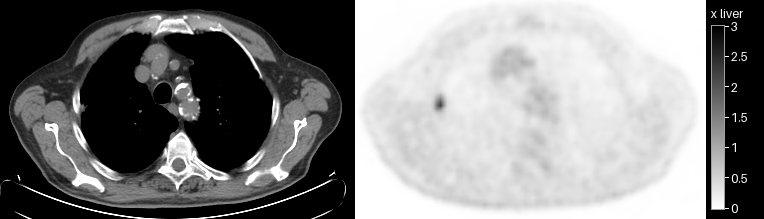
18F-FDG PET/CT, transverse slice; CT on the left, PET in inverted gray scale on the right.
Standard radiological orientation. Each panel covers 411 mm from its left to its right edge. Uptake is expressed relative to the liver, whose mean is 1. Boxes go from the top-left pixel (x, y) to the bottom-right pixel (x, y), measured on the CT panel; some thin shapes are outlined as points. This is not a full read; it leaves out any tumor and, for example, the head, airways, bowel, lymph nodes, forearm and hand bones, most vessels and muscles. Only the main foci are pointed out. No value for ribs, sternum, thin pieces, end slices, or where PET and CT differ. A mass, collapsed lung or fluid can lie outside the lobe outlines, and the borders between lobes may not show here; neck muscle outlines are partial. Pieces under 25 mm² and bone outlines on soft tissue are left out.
Thoracic level.
Left lower lobe at (199, 151) to (247, 170). The left upper lobe is at (167, 32) to (271, 157), mean uptake 0.2 times the liver's. Right upper lobe (80, 35) to (176, 172): mean uptake 0.3 times the liver's. Aorta at (184, 99) to (195, 111). Left deep back muscles, (183, 177) to (207, 192), mean uptake 0.4 times the liver's. Right deep back muscles, (144, 176) to (173, 192), mean uptake 0.4 times the liver's. The left scapula is at outline (304, 118) (306, 123) (298, 131) (294, 146) (282, 160) (287, 176) (278, 179) (271, 172) (264, 172) (247, 183) (246, 179) (251, 173) (268, 168) (281, 159) (294, 140) (294, 122). The right scapula is at outline (53, 123) (58, 128) (57, 141) (61, 150) (74, 160) (82, 173) (98, 178) (104, 187) (103, 190) (89, 182) (78, 185) (72, 183) (75, 168) (58, 150) (53, 132) (45, 127) (46, 124). The sternum is at (155, 19) to (192, 34). The vertebrae (parts of two levels) are at (169, 133) to (192, 150) and outline (169, 146) (181, 151) (188, 150) (189, 160) (208, 179) (192, 174) (177, 187) (169, 177) (158, 172) (166, 163). Right ribs: (74, 92) to (79, 113) and (74, 126) to (86, 149) and (162, 150) to (165, 159) and (94, 162) to (120, 180). Left ribs at outline (219, 27) (227, 31) (243, 46) (252, 58) (261, 77) (244, 51) (229, 36) (215, 30) and (271, 101) to (278, 125) and (243, 152) to (262, 170) and outline (194, 152) (200, 161) (210, 168) (224, 173) (226, 178) (215, 178) (209, 171) (202, 169) (193, 160) (192, 155).
Focal uptake in the right lung field, in or next to the right upper lobe, at (81, 98) to (88, 108): peak uptake 2.3 times the liver's mean.